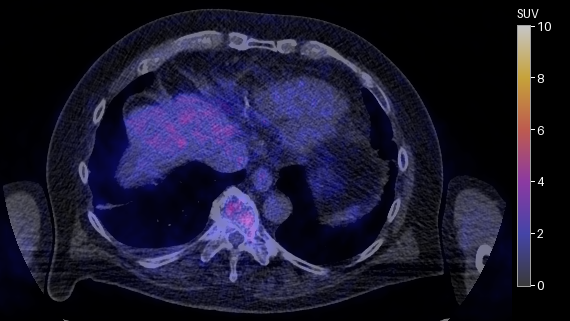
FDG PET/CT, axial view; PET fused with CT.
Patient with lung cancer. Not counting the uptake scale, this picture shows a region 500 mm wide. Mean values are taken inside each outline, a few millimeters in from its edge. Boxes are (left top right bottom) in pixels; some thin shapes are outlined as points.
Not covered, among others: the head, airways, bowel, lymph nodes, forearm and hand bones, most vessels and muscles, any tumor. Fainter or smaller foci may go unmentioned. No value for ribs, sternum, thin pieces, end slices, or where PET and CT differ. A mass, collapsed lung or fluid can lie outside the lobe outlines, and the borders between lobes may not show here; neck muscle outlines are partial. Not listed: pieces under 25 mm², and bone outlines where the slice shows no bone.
Level of the lung bases and upper abdomen.
On this slice:
- Liver: (115 93 234 187); SUVmean about 2.4
- Left lower lobe: (277 167 394 263); SUVmean about 0.3
- Right lower lobe: outline 121,91 130,93 123,97 119,108 123,141 108,171 111,184 117,190 139,193 156,188 192,164 203,165 218,173 245,171 240,181 228,184 211,200 202,229 186,241 159,246 127,244 112,235 95,212 97,205 89,184 89,160 107,108; SUVmean about 0.6
- Right middle lobe: (123 74 150 92)
- Left upper lobe: (363 90 396 153)
- Spleen: (320 205 360 224)
- Stomach: (312 168 333 193)
- Myocardium: (280 91 345 152); SUVmean about 1.3
- Right ventricle: (244 76 331 126); SUVmean about 1.4
- Aorta: (263 193 291 223); SUVmean about 1.3
- Inferior vena cava: (200 140 248 172); SUVmean about 1.9
- Left deep back muscles: (240 261 305 295); SUVmean about 0.6
- Right deep back muscles: (167 257 227 283); SUVmean about 0.7
- Left humerus: (476 244 491 269)
- Sternum: (245 39 252 48)
- Vertebrae (parts of two levels): (201 189 271 264) and (229 255 237 281); SUVmean about 2.1
- Right ribs: (138 56 161 73) and (94 99 105 121) and (78 162 86 181) and (87 211 108 238) and (201 227 215 240) and (137 253 177 267)
- Left ribs: (351 65 357 72) and outline 360,72 368,74 370,82 374,82 384,93 388,110 383,109 375,96 371,94 371,89 363,83 359,76 and (398 147 407 170) and (388 197 399 221) and outline 261,230 283,250 308,264 325,268 327,272 311,272 292,263 280,252 271,254 265,240 258,235 and (355 239 382 261)